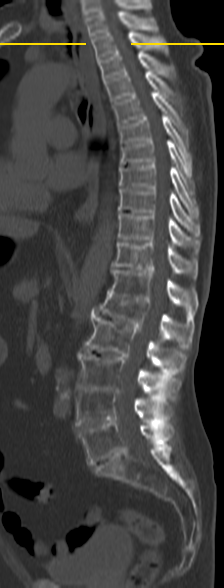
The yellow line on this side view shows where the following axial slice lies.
The slice is at T2.
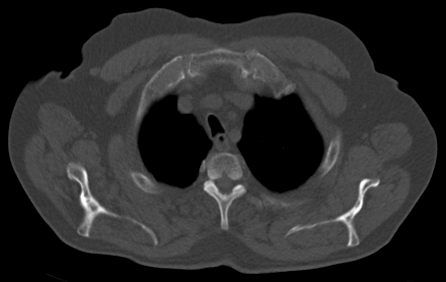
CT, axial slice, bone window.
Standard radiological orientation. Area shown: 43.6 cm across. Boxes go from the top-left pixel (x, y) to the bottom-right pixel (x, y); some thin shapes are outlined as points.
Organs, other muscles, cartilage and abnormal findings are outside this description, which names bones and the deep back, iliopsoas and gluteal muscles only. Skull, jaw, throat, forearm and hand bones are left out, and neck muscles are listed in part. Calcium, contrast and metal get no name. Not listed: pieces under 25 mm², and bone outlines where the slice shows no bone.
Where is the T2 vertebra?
At (203, 153) to (245, 229).
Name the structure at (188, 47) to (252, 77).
Sternum.
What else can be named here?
Left 2nd rib: (322, 139) to (339, 175)
Right 1st rib: outline (171, 61) (164, 72) (156, 77) (153, 87) (161, 91) (166, 85) (173, 86) (161, 95) (156, 92) (145, 105) (136, 123) (146, 84) (163, 65)
Left 1st rib: (276, 84) to (295, 96)
Left deep back muscles: (231, 199) to (264, 229)
Left scapula: outline (363, 178) (376, 178) (379, 182) (366, 191) (362, 207) (353, 220) (357, 244) (347, 244) (348, 232) (340, 222) (318, 223) (291, 232) (297, 226) (330, 220) (348, 210) (357, 198)
Right deep back muscles: (180, 196) to (218, 226)
Part of T3: (249, 198) to (261, 206) and (234, 185) to (242, 189)
Right scapula: outline (71, 162) (79, 162) (84, 167) (91, 193) (113, 213) (98, 216) (88, 236) (78, 232) (84, 212) (79, 203) (80, 185) (69, 178) (65, 170) and (143, 226) to (156, 243)
Right 2nd rib: (131, 173) to (156, 192)